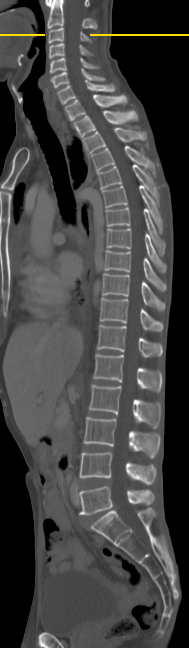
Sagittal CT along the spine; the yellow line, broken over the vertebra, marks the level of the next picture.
Level: C3.
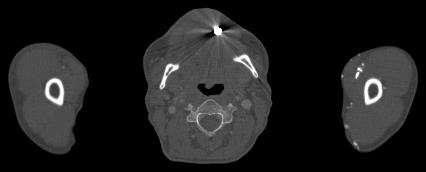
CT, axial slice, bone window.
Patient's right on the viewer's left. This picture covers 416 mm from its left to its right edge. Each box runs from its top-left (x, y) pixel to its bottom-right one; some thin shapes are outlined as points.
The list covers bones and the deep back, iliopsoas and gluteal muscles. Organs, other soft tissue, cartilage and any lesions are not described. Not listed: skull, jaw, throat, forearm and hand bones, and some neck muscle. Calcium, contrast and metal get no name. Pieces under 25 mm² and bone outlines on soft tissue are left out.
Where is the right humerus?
At (44, 77) to (64, 106).
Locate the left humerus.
At (363, 77) to (383, 106).
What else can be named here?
C3 vertebra: (186, 98) to (236, 136)